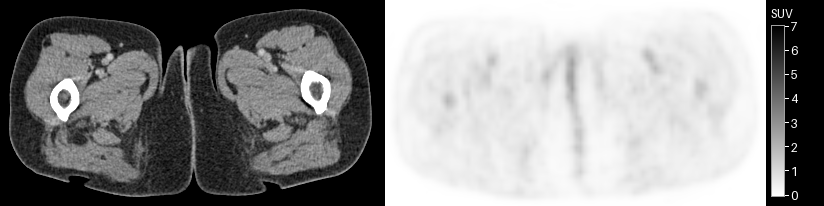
[18F]FDG PET/CT, axial slice; CT on the left, PET in inverted gray scale on the right.
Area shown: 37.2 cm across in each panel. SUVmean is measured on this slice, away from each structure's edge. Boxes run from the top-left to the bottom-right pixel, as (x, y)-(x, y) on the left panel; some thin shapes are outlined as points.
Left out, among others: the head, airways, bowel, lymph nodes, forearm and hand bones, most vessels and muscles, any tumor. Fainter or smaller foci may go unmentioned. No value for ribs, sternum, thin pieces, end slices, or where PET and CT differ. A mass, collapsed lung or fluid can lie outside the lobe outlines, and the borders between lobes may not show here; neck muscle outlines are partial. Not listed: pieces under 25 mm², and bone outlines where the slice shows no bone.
Upper thighs.
Structures:
Left gluteus maximus: (262, 121)-(333, 170); SUVmean 0.5
Right gluteus maximus: (48, 137)-(127, 171); SUVmean 0.5
Left femur: (301, 71)-(330, 113); SUVmean 1.0
Right femur: (50, 79)-(79, 121); SUVmean 1.0